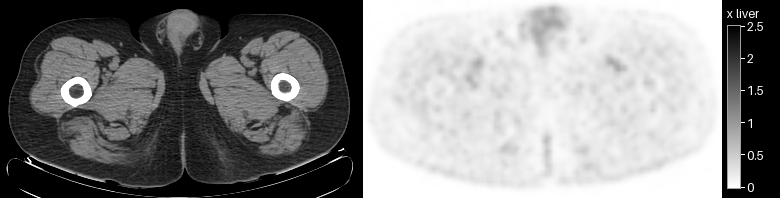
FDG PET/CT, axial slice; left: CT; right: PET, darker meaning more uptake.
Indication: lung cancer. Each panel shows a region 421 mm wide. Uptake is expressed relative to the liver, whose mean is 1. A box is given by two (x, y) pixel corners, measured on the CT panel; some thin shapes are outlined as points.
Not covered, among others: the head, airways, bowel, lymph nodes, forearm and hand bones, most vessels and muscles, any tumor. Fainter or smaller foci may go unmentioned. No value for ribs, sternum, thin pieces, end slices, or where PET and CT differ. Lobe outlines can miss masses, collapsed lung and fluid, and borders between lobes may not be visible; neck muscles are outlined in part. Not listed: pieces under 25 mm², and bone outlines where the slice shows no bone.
Upper thighs.
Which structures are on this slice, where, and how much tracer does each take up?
| Structure | Location | Uptake |
|---|---|---|
| left gluteus maximus | (268, 115)-(303, 152) | mean uptake 0.2 times the liver's |
| right gluteus maximus | (62, 119)-(124, 161) | mean uptake 0.2 times the liver's |
| left femur | (271, 73)-(299, 101) | mean uptake 0.3 times the liver's |
| right femur | (61, 77)-(91, 106) | mean uptake 0.2 times the liver's |